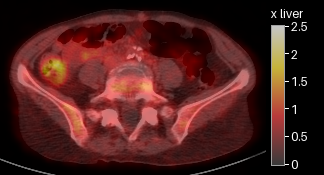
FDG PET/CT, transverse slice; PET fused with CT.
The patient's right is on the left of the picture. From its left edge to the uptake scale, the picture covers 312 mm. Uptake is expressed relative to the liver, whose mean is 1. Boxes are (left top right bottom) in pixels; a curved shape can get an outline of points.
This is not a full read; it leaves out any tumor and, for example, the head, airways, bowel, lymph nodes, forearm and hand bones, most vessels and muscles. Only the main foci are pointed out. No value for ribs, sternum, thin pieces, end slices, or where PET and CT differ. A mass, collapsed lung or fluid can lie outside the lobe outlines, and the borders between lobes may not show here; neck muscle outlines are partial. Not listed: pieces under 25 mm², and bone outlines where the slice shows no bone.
Level of the iliac crests.
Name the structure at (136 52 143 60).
Left common iliac artery.
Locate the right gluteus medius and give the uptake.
Outline 30,91 45,98 58,109 66,121 65,130 33,101; mean uptake 0.4 times the liver's.
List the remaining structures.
Left iliopsoas: (188 97 195 101)
Right psoas: (78 58 104 86); mean uptake 0.5 times the liver's
Left ilium: outline 244,69 248,73 246,84 202,107 189,122 186,134 179,142 172,132 178,111 219,92; mean uptake 0.9 times the liver's
Right iliacus: (43 86 72 102)
Right deep back muscles: (89 129 123 153); mean uptake 0.5 times the liver's
Left gluteus medius: outline 233,92 238,92 239,97 231,107 204,125 191,128 193,119 204,108; mean uptake 0.5 times the liver's
Vertebra: (92 75 165 102); mean uptake 1.0 times the liver's
Right ilium: outline 20,65 41,88 79,111 86,130 86,137 79,144 72,138 63,112 48,98 17,79 16,73; mean uptake 1.1 times the liver's
Left deep back muscles: (135 129 170 153); mean uptake 0.5 times the liver's
Sacrum: (87 110 122 130) and outline 150,108 156,112 154,120 145,120 140,126 136,137 129,141 127,138 141,120 143,111 and (162 107 171 116)
Right common iliac artery: (126 48 134 57)
Left psoas: (156 61 181 88); mean uptake 0.4 times the liver's